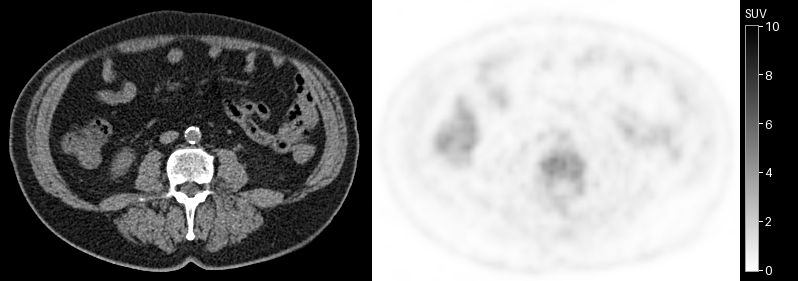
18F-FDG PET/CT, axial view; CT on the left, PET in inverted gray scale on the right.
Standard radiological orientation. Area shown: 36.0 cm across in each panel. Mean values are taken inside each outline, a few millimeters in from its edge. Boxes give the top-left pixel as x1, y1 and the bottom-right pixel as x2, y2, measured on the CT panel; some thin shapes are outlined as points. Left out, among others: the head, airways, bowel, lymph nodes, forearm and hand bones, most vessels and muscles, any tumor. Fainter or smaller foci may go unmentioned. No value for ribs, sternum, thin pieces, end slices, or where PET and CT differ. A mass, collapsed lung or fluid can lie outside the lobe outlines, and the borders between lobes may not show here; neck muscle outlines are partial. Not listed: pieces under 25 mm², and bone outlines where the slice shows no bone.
Abdominal level.
[{"structure": "right kidney", "location": "x1=112 y1=148 x2=133 y2=173"}, {"structure": "aorta", "location": "x1=185 y1=127 x2=201 y2=143"}, {"structure": "inferior vena cava", "location": "x1=160 y1=131 x2=178 y2=143"}, {"structure": "left deep back muscles", "location": "x1=197 y1=200 x2=258 y2=247", "uptake": "SUVmean 0.8"}, {"structure": "right deep back muscles", "location": "x1=120 y1=204 x2=185 y2=247", "uptake": "SUVmean 0.7"}, {"structure": "left psoas", "location": "x1=219 y1=150 x2=245 y2=189", "uptake": "SUVmean 0.7"}, {"structure": "right psoas", "location": "x1=136 y1=151 x2=161 y2=190", "uptake": "SUVmean 0.7"}, {"structure": "vertebra", "location": "x1=166 y1=150 x2=213 y2=238", "uptake": "SUVmean 3.3"}]